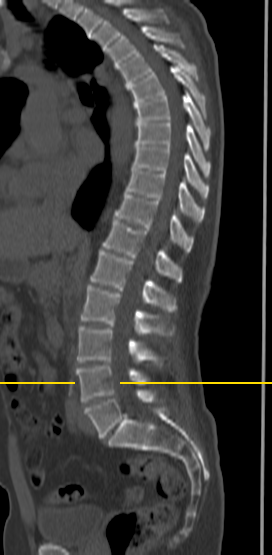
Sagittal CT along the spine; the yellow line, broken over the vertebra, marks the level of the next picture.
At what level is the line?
Level: L4.
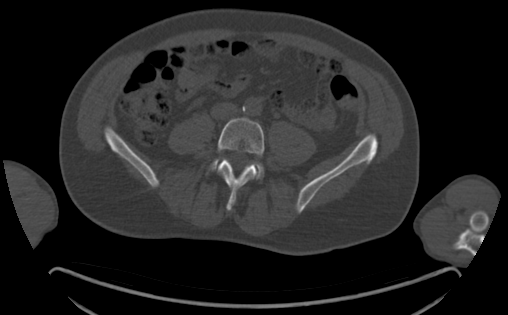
Axial CT, bone window.
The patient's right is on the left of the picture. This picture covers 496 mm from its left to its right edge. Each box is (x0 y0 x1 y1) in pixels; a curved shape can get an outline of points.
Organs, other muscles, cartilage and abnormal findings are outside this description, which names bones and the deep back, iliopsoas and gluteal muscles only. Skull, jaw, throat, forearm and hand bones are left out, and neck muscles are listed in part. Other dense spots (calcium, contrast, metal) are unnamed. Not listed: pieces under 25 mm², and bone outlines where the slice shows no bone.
[{"structure": "L4", "location": "(218 119 263 155) and outline 223,160 231,166 235,179 251,165 259,173 259,178 249,179 236,189 236,199 230,208 226,206 231,196 231,186 217,171"}, {"structure": "part of L5", "location": "(209 159 217 170) and (257 163 263 176)"}, {"structure": "left iliac bone", "location": "outline 371,132 377,139 373,158 348,168 321,185 298,213 295,203 300,189 339,165"}, {"structure": "right iliac bone", "location": "outline 106,125 153,169 159,182 157,187 152,187 136,167 112,150 104,139"}, {"structure": "left paraspinal muscles", "location": "(240 185 291 233)"}, {"structure": "right paraspinal muscles", "location": "(163 171 225 224)"}, {"structure": "left gluteus medius", "location": "(311 165 364 207)"}, {"structure": "right gluteus medius", "location": "(121 162 143 184)"}, {"structure": "left psoas muscle", "location": "(269 122 311 164)"}, {"structure": "left iliopsoas muscle", "location": "(340 146 350 155)"}, {"structure": "right psoas muscle", "location": "(169 114 214 153)"}]